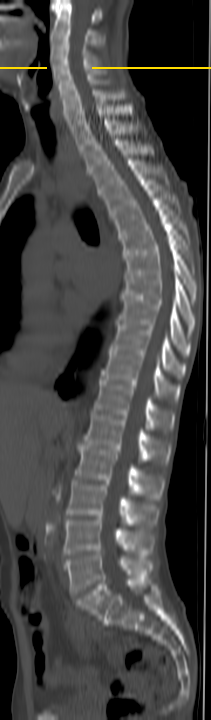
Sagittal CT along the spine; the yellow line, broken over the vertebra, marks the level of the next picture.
Level: C4.
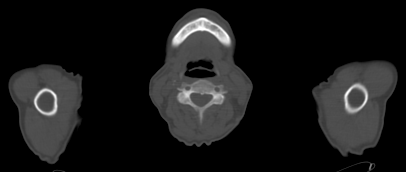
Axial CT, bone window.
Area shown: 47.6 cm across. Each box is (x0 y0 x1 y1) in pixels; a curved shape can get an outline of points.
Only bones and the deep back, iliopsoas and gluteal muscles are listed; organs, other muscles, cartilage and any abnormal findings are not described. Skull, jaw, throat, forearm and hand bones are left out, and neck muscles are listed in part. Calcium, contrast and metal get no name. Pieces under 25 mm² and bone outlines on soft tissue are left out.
C4 vertebra at outline 198,80 222,85 226,91 221,103 213,103 202,112 201,122 199,113 177,98 178,88 183,83 191,84. Left humerus at (344 82 368 113). The right humerus is at (33 87 57 115).